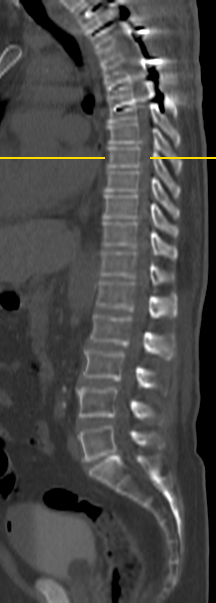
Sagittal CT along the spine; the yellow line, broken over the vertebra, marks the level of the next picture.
Level: T8.
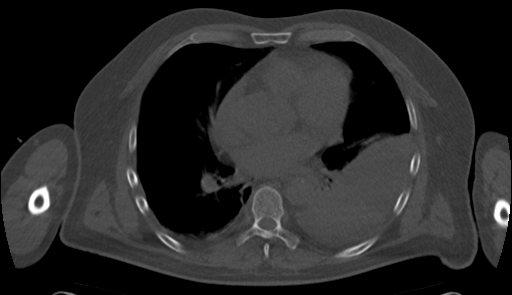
Axial CT, bone window.
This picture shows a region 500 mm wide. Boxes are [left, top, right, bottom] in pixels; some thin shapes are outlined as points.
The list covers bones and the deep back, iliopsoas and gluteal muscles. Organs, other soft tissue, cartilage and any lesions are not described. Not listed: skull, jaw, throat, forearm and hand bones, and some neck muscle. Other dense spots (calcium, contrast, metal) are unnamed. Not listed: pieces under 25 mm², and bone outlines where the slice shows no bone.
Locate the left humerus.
At [493, 198, 509, 228].
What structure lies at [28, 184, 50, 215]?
Right humerus.
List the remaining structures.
Right deep back muscles: [214, 240, 260, 265]
Left deep back muscles: [271, 241, 314, 266]
Right ribs: [166, 33, 197, 57] and [129, 126, 136, 153] and [127, 169, 137, 188] and [137, 197, 148, 216] and [157, 232, 183, 253]
Left ribs: [345, 33, 367, 46] and [406, 101, 416, 129] and [409, 154, 419, 176] and [394, 190, 408, 216] and [335, 238, 374, 257]
Part of T7: [264, 243, 268, 256]
T8 vertebra: [236, 186, 297, 248]
Sternum: [251, 32, 291, 43]